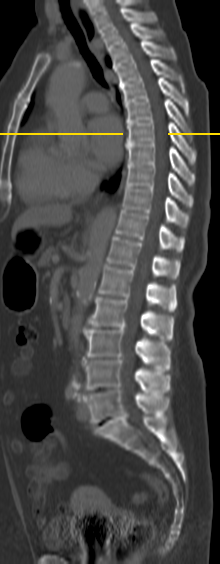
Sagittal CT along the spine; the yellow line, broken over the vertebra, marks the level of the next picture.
Level: T7.
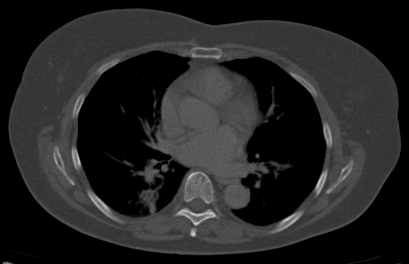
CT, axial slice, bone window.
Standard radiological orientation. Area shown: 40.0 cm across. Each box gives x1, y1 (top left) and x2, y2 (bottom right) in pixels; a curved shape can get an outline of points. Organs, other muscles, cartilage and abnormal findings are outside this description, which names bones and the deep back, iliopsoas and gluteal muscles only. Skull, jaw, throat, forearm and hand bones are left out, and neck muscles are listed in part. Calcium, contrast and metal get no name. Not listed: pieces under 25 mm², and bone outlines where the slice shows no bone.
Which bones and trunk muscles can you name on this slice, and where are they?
Labeled structures:
- Part of T6: x1=190 y1=228 x2=196 y2=236
- T7 vertebra: x1=184 y1=172 x2=212 y2=202 and x1=175 y1=209 x2=217 y2=224
- Left 4th rib: x1=290 y1=72 x2=316 y2=96
- Left 5th rib: x1=323 y1=123 x2=331 y2=147
- Left 6th rib: x1=315 y1=169 x2=326 y2=196
- Left 7th rib: x1=270 y1=211 x2=302 y2=233
- Right 4th rib: x1=96 y1=60 x2=117 y2=74
- Right 5th rib: x1=72 y1=94 x2=83 y2=118
- Right 6th rib: x1=72 y1=148 x2=80 y2=170
- Right 7th rib: x1=89 y1=191 x2=125 y2=222
- Sternum: x1=191 y1=47 x2=221 y2=57
- Left scapula: x1=327 y1=162 x2=352 y2=192
- Right scapula: x1=53 y1=147 x2=73 y2=183
- Left deep back muscles: x1=200 y1=220 x2=239 y2=238
- Right deep back muscles: x1=152 y1=217 x2=189 y2=235